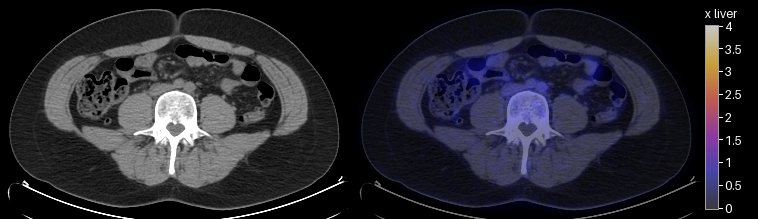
PET/CT with FDG, transverse slice; CT on the left, PET fused with CT on the right.
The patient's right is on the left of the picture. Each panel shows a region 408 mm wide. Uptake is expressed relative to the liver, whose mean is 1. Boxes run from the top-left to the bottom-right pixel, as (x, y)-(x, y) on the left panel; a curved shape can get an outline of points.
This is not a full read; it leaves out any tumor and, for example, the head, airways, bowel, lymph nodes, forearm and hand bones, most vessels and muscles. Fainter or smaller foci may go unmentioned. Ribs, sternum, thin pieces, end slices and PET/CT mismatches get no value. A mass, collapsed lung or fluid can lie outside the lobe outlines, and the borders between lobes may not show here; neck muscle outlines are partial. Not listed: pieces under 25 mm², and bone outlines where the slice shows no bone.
Abdominal level.
Anatomy and uptake:
- Left common iliac artery: (184, 82)-(194, 91)
- Right common iliac artery: (174, 79)-(183, 87)
- Left deep back muscles: (178, 141)-(237, 185); mean uptake 0.2 times the liver's
- Right deep back muscles: (115, 140)-(168, 183); mean uptake 0.2 times the liver's
- Left psoas: (200, 96)-(233, 132); mean uptake 0.2 times the liver's
- Right psoas: (119, 94)-(152, 130); mean uptake 0.3 times the liver's
- Vertebra: outline (172, 91) (192, 98) (196, 111) (195, 124) (208, 135) (200, 135) (191, 142) (184, 136) (181, 137) (176, 144) (173, 172) (170, 173) (170, 139) (164, 135) (156, 141) (152, 135) (135, 133) (154, 125) (158, 99); mean uptake 0.6 times the liver's